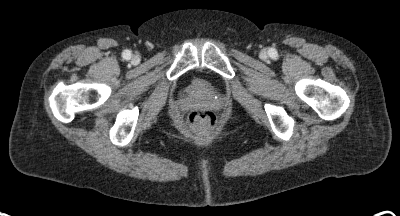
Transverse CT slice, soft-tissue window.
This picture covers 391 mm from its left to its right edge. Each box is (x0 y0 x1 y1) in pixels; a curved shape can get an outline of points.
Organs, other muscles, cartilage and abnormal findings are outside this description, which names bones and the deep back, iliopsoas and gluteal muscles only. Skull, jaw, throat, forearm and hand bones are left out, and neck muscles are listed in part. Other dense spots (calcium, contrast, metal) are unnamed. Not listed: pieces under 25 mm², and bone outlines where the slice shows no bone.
Pelvis.
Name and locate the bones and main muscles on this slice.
| Structure | Location |
|---|---|
| left pubic bone | (202 42 233 78) |
| left ischium | (265 104 293 140) |
| right ischium | (110 107 138 144) |
| right pubic bone | (167 42 198 80) |
| left femur | (295 78 349 119) |
| right femur | (49 82 111 122) |
| left gluteus maximus | (227 127 338 177) |
| right gluteus maximus | outline 67,127 92,131 120,150 172,162 183,167 184,174 172,180 153,180 116,171 73,143 63,132 |
| left iliopsoas | (284 55 310 75) |
| right iliopsoas | (90 56 118 78) |